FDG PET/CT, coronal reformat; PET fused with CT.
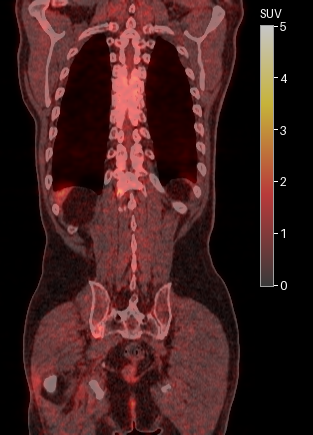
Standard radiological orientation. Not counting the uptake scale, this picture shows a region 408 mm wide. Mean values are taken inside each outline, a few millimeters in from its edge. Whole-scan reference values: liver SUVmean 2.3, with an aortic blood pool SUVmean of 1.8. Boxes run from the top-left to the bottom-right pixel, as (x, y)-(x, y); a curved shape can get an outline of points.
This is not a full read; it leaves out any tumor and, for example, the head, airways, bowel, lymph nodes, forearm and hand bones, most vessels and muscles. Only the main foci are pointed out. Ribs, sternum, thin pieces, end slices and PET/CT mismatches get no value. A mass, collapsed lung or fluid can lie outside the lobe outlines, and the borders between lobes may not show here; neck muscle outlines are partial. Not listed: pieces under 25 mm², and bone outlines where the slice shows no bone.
The plane lies in the back part of the trunk.
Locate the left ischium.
At (161, 384)-(168, 391).
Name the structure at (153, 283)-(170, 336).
Left ilium, SUVmean 0.9.
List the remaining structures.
Right ribs: outline (105, 22) (108, 26) (108, 29) (105, 31) (97, 31) (96, 33) (90, 33) (89, 35) (79, 38) (83, 32) (89, 28) (100, 26) and (106, 37)-(113, 44) and (67, 49)-(77, 59) and (110, 52)-(116, 61) and (113, 64)-(118, 78) and (59, 67)-(68, 80) and (112, 77)-(116, 91) and (56, 88)-(63, 100) and (112, 94)-(115, 106) and (52, 107)-(58, 121) and (110, 111)-(115, 123) and (50, 127)-(56, 138) and (109, 127)-(116, 138) and (45, 148)-(51, 160) and (108, 148)-(114, 156) and (104, 171)-(111, 183) and (45, 174)-(51, 188) and (52, 204)-(58, 213) and (67, 225)-(77, 231)
Right clavicle: (52, 0)-(66, 5)
Right gluteus medius: (76, 287)-(91, 312); SUVmean 0.9
Left deep back muscles: (137, 187)-(175, 306) and (135, 0)-(152, 27); SUVmean 0.8
Liver: (57, 187)-(68, 201)
Right lower lobe: (53, 64)-(110, 192); SUVmean 0.4, well below the liver
Left ribs: (152, 26)-(171, 33) and (146, 41)-(153, 48) and (176, 47)-(187, 57) and (142, 54)-(149, 63) and (139, 66)-(145, 81) and (185, 69)-(192, 78) and (138, 81)-(143, 96) and (190, 88)-(198, 98) and (138, 96)-(143, 110) and (193, 105)-(200, 115) and (138, 111)-(145, 121) and (194, 124)-(201, 134) and (140, 127)-(148, 136) and (196, 141)-(204, 153) and (145, 150)-(152, 158) and (197, 163)-(204, 173) and (149, 174)-(163, 190) and (193, 186)-(199, 196) and (172, 201)-(185, 211)
Left upper lobe: (153, 41)-(176, 59)
Right deep back muscles: (94, 197)-(130, 301) and (108, 0)-(127, 29); SUVmean 0.8
Right ilium: (89, 281)-(108, 336); SUVmean 1.0
Left gluteus maximus: (158, 296)-(224, 434); SUVmean 0.7
Left lower lobe: (146, 54)-(195, 181); SUVmean 0.4, well below the liver
Sacrum: (101, 294)-(161, 338); SUVmean 0.8
Right scapula: outline (34, 0) (48, 0) (44, 9) (44, 16) (56, 34) (63, 32) (63, 36) (53, 43) (47, 66) (48, 106) (46, 106) (45, 102) (45, 73) (51, 41) (50, 37) (42, 29) (40, 22) (34, 16) (31, 16) (29, 12) (29, 4); SUVmean 0.8
Right ischium: (89, 381)-(102, 398); SUVmean 0.6
Vertebrae (parts of 17 levels): (129, 4)-(134, 12) and (125, 17)-(134, 27) and (109, 22)-(117, 31) and (143, 24)-(152, 33) and (121, 30)-(138, 40) and (114, 39)-(127, 50) and (132, 39)-(145, 50) and (119, 49)-(124, 63) and (134, 51)-(138, 63) and (118, 67)-(126, 83) and (129, 69)-(138, 85) and (115, 84)-(137, 100) and (114, 99)-(137, 115) and (129, 114)-(137, 125) and (116, 116)-(123, 126) and (132, 129)-(140, 141) and (117, 131)-(123, 141) and (116, 144)-(126, 168) and (129, 144)-(143, 168) and (113, 167)-(146, 190) and (141, 184)-(145, 194) and (117, 186)-(122, 196) and (127, 193)-(135, 209) and (130, 216)-(135, 230) and (131, 234)-(135, 252) and (131, 255)-(135, 271) and (129, 276)-(134, 290); SUVmean 1.5
Right femur: (44, 375)-(55, 391)
Right gluteus maximus: (33, 302)-(81, 376) and (43, 401)-(78, 434); SUVmean 0.7
Left scapula: outline (215, 6) (223, 9) (223, 16) (216, 27) (209, 31) (200, 43) (200, 61) (203, 69) (203, 89) (201, 89) (199, 85) (201, 69) (198, 63) (198, 45) (192, 38) (186, 36) (185, 32) (191, 37) (201, 37) (207, 29); SUVmean 0.6
Right upper lobe: (69, 36)-(108, 80); SUVmean 0.4, well below the liver